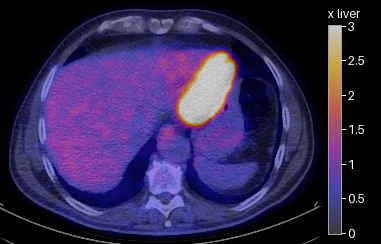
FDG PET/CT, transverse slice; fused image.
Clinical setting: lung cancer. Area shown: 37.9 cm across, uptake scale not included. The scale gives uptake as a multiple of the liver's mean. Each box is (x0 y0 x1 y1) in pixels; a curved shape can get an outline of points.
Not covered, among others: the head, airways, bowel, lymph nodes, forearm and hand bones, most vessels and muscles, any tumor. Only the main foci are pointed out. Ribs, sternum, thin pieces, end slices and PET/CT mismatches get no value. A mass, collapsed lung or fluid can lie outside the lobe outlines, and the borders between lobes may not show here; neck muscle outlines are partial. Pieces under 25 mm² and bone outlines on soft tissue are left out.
Lower chest and upper abdomen.
On this slice:
Liver: (45 50 171 191); here 1.0 times the whole liver's mean
Left lower lobe: outline 189,161 193,163 199,180 221,195 240,196 256,188 257,190 235,203 221,203 204,198 187,181 and (274 118 281 151)
Right lower lobe: outline 150,138 154,140 154,148 148,156 143,185 129,199 108,207 98,207 76,199 59,181 60,177 68,186 82,192 111,191 125,177 128,167; mean uptake 0.5 times the liver's
Right middle lobe: (67 49 84 61)
Left upper lobe: (233 42 273 80); mean uptake 0.2 times the liver's
Spleen: (195 156 255 187); mean uptake 0.6 times the liver's
Stomach: (195 94 244 159); mean uptake 0.8 times the liver's; within 1 cm of its outline or inside it: peak over 3 x liver, where the scale ends
Myocardium: (182 55 231 119); peak over 3 x liver, where the scale ends
Right ventricle: (164 49 213 86); mean uptake 1.2 times the liver's
Aorta: (158 135 190 162); mean uptake 0.7 times the liver's
Inferior vena cava: (131 128 149 146)
Left deep back muscles: (172 206 215 224); mean uptake 0.5 times the liver's
Right deep back muscles: (118 209 161 225); mean uptake 0.4 times the liver's
Sternum: (151 21 167 33)
Vertebrae (parts of two levels): (149 163 179 193) and (172 196 179 200) and (144 198 183 215); mean uptake 0.6 times the liver's
Right ribs: (41 68 54 99) and (39 119 44 142) and (43 158 54 182) and (66 198 101 215)
Left ribs: (265 58 282 86) and (282 107 288 130) and (274 145 283 168) and outline 265,188 267,189 263,195 252,204 241,210 231,209 239,206